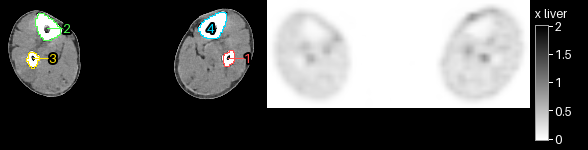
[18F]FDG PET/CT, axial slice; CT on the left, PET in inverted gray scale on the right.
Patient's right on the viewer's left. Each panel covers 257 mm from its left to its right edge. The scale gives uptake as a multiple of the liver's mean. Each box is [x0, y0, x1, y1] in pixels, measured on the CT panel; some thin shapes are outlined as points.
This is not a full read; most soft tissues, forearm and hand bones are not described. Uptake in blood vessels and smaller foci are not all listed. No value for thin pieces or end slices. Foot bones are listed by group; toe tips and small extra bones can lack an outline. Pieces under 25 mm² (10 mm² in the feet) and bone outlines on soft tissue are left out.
Lower legs.
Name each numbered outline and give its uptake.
1: left fibula
2: right tibia, mean uptake 0.1 times the liver's
3: right fibula
4: left tibia, mean uptake 0.1 times the liver's